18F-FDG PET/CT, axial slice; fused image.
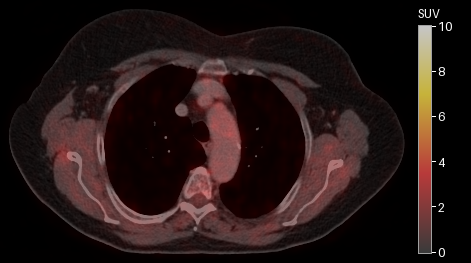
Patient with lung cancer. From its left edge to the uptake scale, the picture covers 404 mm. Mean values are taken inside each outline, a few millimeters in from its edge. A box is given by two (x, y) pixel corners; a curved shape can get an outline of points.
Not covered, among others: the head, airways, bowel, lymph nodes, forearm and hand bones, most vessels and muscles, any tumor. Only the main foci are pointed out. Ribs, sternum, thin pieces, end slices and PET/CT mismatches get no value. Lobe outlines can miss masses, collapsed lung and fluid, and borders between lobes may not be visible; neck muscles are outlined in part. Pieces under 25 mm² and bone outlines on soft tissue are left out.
The slice passes through the chest.
Left upper lobe, (221, 76)-(303, 216), SUVmean about 0.4. Right upper lobe (105, 67)-(204, 213): SUVmean about 0.4. Aorta, (207, 108)-(240, 182), SUVmean about 1.6. The left deep back muscles are at (202, 214)-(228, 232), SUVmean about 0.9. Right deep back muscles (167, 213)-(192, 230): SUVmean about 1.2. Left scapula: outline (337, 159) (341, 160) (342, 164) (329, 173) (325, 188) (315, 200) (298, 214) (295, 223) (285, 224) (323, 188) (328, 165) (332, 160). Right scapula: outline (71, 151) (77, 153) (81, 159) (80, 179) (83, 185) (100, 203) (107, 216) (116, 222) (104, 219) (104, 213) (100, 206) (81, 186) (77, 178) (78, 165) (67, 157) (67, 153). Sternum at (202, 60)-(225, 73). The vertebra is at (184, 168)-(211, 198) and (182, 204)-(215, 223), SUVmean about 1.6. The right ribs are at (108, 75)-(132, 110) and (98, 136)-(104, 164) and outline (107, 187) (114, 191) (125, 207) (144, 216) (163, 214) (181, 200) (178, 208) (164, 220) (136, 223) (119, 212). Left ribs at (301, 116)-(311, 159) and (276, 182)-(298, 213).